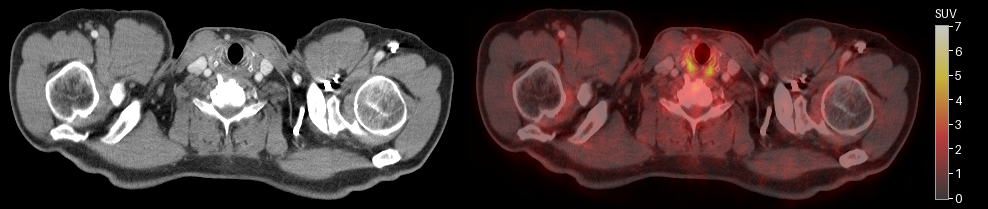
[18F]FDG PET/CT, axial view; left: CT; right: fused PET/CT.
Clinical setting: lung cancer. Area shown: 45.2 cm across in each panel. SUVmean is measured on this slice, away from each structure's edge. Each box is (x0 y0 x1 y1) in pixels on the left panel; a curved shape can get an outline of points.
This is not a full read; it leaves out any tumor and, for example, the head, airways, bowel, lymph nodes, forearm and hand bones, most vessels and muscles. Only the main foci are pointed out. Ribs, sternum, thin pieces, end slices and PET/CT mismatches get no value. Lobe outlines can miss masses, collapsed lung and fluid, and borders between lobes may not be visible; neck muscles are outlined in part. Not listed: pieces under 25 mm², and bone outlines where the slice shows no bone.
Lower neck.
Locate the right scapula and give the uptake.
At (51 123 86 141) and (112 85 124 105); SUVmean about 0.8.
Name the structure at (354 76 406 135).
Left humerus, SUVmean about 0.6.
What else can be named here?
Left scapula: (325 96 368 135) and (373 149 400 167); SUVmean about 1.0
Right thyroid lobe: (208 56 212 67)
Left deep back muscles (part): (234 122 263 152); SUVmean about 1.2
Right deep back muscles (part): (190 118 218 147); SUVmean about 1.3
Cervical vertebrae (parts of two levels): (216 76 243 98) and (211 93 223 106) and (233 96 244 104) and outline 193,99 212,105 225,119 233,118 244,108 257,102 264,104 252,115 230,121 227,130 223,121 212,113 204,112
Right clavicle: (102 100 140 142); SUVmean about 1.0
Right humerus: (46 61 98 123); SUVmean about 0.6
Left clavicle: (308 83 326 133); SUVmean about 1.1
Focal uptake in the lower neck, near the midline, in front of the spine, at (220 59 227 71): peak SUV 5.1 in this picture.